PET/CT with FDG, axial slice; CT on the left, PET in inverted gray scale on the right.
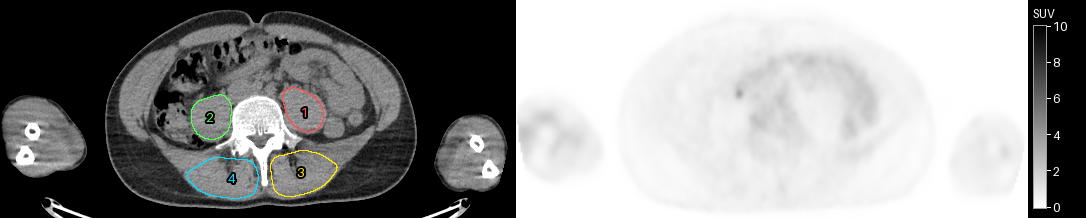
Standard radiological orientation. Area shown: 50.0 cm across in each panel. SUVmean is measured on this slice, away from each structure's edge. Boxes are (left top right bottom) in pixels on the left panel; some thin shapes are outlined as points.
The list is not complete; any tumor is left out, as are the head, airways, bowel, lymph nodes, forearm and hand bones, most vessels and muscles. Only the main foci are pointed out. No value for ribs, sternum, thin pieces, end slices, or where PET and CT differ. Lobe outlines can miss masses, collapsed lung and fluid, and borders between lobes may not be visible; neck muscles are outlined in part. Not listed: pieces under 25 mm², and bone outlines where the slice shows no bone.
Abdomen.
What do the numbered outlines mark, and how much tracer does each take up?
1: left psoas muscle, mean SUV 0.6
2: right psoas muscle, mean SUV 0.6
3: left paraspinal muscles, mean SUV 0.7
4: right paraspinal muscles, mean SUV 0.7
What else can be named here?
Left common iliac artery: (265 84 275 94)
Right common iliac artery: (252 81 262 89)
Vertebra: outline 254,97 274,101 285,127 299,138 292,147 282,143 280,148 269,152 265,163 265,185 262,184 260,163 250,147 241,154 233,154 228,147 216,147 232,134 234,109; mean SUV 1.6